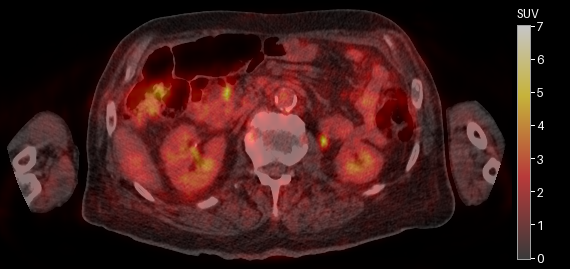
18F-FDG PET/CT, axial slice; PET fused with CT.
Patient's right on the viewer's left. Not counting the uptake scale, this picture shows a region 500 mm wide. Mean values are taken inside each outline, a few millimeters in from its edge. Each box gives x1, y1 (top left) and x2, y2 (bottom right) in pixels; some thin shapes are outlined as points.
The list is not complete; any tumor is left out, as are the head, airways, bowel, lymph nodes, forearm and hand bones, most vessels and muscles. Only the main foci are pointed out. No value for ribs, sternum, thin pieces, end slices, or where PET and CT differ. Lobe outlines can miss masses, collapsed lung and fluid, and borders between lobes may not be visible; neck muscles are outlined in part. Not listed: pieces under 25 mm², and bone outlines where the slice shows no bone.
Abdomen.
Outlined structures:
Left kidney: x1=334 y1=141 x2=382 y2=182; SUVmean 2.7, above the liver
Right kidney: x1=160 y1=124 x2=225 y2=191; SUVmean 2.7, above the liver
Liver: x1=114 y1=127 x2=160 y2=189; SUVmean 2.0
Pancreas: x1=228 y1=93 x2=239 y2=105
Aorta: x1=275 y1=87 x2=296 y2=109; SUVmean 2.5, above the liver
Inferior vena cava: x1=238 y1=101 x2=254 y2=112
Left deep back muscles: x1=281 y1=186 x2=350 y2=231; SUVmean 0.9
Right deep back muscles: x1=191 y1=189 x2=270 y2=231; SUVmean 0.9
Left psoas: x1=306 y1=139 x2=319 y2=169
Right psoas: x1=235 y1=146 x2=245 y2=169
Vertebrae (parts of two levels): x1=254 y1=118 x2=298 y2=134 and outline 248,135 249,143 260,144 266,152 277,152 284,156 304,149 305,152 291,165 279,160 254,165 247,150 and outline 258,173 268,176 272,180 279,180 283,175 290,176 290,180 287,183 281,183 277,189 276,215 274,214 274,196 271,186 268,183 261,183; SUVmean 1.4
Right ribs: x1=106 y1=101 x2=116 y2=134 and x1=134 y1=181 x2=153 y2=200 and x1=197 y1=198 x2=217 y2=208
Left ribs: x1=412 y1=78 x2=422 y2=106 and x1=408 y1=141 x2=419 y2=169 and x1=365 y1=184 x2=384 y2=194
There is increased uptake outside the named organs at x1=155 y1=89 x2=162 y2=96 (peak SUV 4.5 in this picture). Uptake is also increased at x1=321 y1=136 x2=325 y2=144 (peak SUV 5.6 in this picture).